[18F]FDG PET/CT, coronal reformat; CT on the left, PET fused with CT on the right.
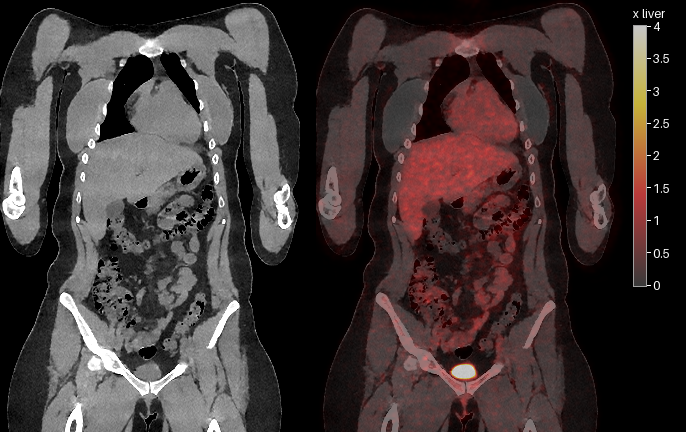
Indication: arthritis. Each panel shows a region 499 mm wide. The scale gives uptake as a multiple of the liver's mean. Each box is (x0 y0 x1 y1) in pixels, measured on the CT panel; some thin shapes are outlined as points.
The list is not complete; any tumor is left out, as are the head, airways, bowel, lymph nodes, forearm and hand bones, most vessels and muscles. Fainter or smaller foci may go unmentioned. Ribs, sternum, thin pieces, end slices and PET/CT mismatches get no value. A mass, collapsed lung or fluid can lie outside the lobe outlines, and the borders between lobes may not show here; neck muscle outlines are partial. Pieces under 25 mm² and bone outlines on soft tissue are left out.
The plane lies in the front part of the trunk.
[{"structure": "urinary bladder", "location": "(135 363 160 380)", "uptake": "peak above 4 times the liver's mean, the top of the scale"}, {"structure": "gallbladder", "location": "(105 199 123 216)", "uptake": "mean uptake 0.4 times the liver's"}, {"structure": "liver", "location": "(81 132 202 240)", "uptake": "here 1.0 times the whole liver's mean"}, {"structure": "right middle lobe", "location": "(99 86 134 138)", "uptake": "mean uptake 0.2 times the liver's"}, {"structure": "left upper lobe", "location": "outline 172,51 179,56 181,65 193,80 195,95 199,102 199,110 196,110 196,107 171,78 161,61 161,54 168,54", "uptake": "mean uptake 0.2 times the liver's"}, {"structure": "right upper lobe", "location": "(112 54 151 91)", "uptake": "mean uptake 0.2 times the liver's"}, {"structure": "stomach", "location": "outline 202,162 205,165 205,173 192,189 175,189 173,193 165,197 162,203 156,206 141,204 145,200 144,196 153,194 168,182 176,186 178,175 185,167 192,164 201,164", "uptake": "mean uptake 0.5 times the liver's"}, {"structure": "myocardium", "location": "(171 106 201 141)", "uptake": "mean uptake 0.8 times the liver's"}, {"structure": "left ventricle", "location": "(180 114 196 139)", "uptake": "mean uptake 0.8 times the liver's"}, {"structure": "right ventricle", "location": "(134 80 185 140)", "uptake": "mean uptake 0.7 times the liver's"}, {"structure": "left external iliac artery", "location": "(181 336 187 344)"}, {"structure": "right iliac artery", "location": "(115 327 120 336)"}, {"structure": "left external iliac or femoral vein", "location": "(180 341 185 360)"}, {"structure": "right external iliac vein", "location": "(115 336 121 350)"}, {"structure": "left gluteus medius", "location": "(227 327 237 356)"}, {"structure": "right gluteus medius", "location": "(51 316 67 360)", "uptake": "mean uptake 0.2 times the liver's"}, {"structure": "left gluteus minimus", "location": "(219 318 234 355)", "uptake": "mean uptake 0.2 times the liver's"}, {"structure": "right gluteus minimus", "location": "(63 310 79 351)", "uptake": "mean uptake 0.2 times the liver's"}, {"structure": "left iliopsoas", "location": "(188 308 223 401)", "uptake": "mean uptake 0.2 times the liver's"}, {"structure": "right iliopsoas", "location": "(77 305 112 347) and (80 377 92 397)", "uptake": "mean uptake 0.2 times the liver's"}, {"structure": "left pubic bone", "location": "outline 178,363 186,365 185,369 179,375 172,377 154,394 149,387 149,383 160,380 166,373 173,370", "uptake": "mean uptake 0.7 times the liver's"}, {"structure": "left ilium", "location": "outline 233,300 237,300 237,307 225,318 214,345 208,346 215,328 222,319 227,306", "uptake": "mean uptake 0.5 times the liver's"}, {"structure": "right ilium, acetabulum and pubic bone", "location": "outline 63,291 71,296 79,315 90,328 97,345 113,351 120,364 126,370 148,385 145,394 141,395 120,372 105,369 101,358 89,349 73,313 58,299", "uptake": "mean uptake 0.6 times the liver's"}, {"structure": "left femur", "location": "(207 417 220 431)", "uptake": "mean uptake 0.2 times the liver's"}, {"structure": "right femur", "location": "(65 401 81 431) and (87 355 101 371)", "uptake": "mean uptake 0.2 times the liver's"}, {"structure": "left humerus", "location": "(274 182 289 204)", "uptake": "mean uptake 0.3 times the liver's"}, {"structure": "right humerus", "location": "(9 164 24 204)", "uptake": "mean uptake 0.2 times the liver's"}, {"structure": "sternum", "location": "(139 40 161 56)"}, {"structure": "right ribs", "location": "(108 82 112 89) and (103 104 106 115) and (96 125 99 134) and (88 140 93 148) and (82 155 87 163) and (80 174 84 180) and (77 192 79 203) and (76 217 79 221)"}, {"structure": "left ribs", "location": "(180 60 184 66) and (193 80 196 89) and (199 100 201 109) and (204 121 207 131) and (209 140 213 149) and (212 155 217 164) and (214 174 217 184) and (218 196 223 206)"}]